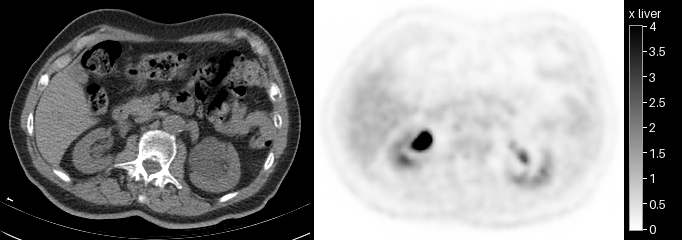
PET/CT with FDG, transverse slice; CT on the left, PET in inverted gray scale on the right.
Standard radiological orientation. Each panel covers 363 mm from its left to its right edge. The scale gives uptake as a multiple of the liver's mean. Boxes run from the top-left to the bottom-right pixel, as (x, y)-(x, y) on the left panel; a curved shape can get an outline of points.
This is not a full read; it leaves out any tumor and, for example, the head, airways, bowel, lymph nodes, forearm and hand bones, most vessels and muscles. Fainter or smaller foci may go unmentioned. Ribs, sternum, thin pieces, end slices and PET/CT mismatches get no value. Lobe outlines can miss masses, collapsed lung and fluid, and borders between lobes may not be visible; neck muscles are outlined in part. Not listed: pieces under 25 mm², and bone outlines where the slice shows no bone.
The slice passes through the abdomen.
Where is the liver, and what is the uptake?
At (35, 65)-(97, 165); mean uptake on this slice 1.0 times the whole liver's mean.
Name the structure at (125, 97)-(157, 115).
Pancreas, mean uptake 0.8 times the liver's.
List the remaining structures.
Gallbladder: (70, 65)-(87, 83); mean uptake 0.7 times the liver's
Right kidney: (72, 128)-(111, 173); mean uptake 1.7 times the liver's
Aorta: (162, 115)-(183, 132); mean uptake 0.9 times the liver's
Left deep back muscles: (150, 187)-(203, 214); mean uptake 0.4 times the liver's
Right ribs: (38, 78)-(46, 86) and (28, 114)-(32, 133) and (54, 170)-(68, 180)
Vertebra: (118, 131)-(179, 187); mean uptake 0.8 times the liver's
Inferior vena cava: (136, 113)-(151, 121)
Right psoas: (122, 136)-(135, 158)
Right deep back muscles: (79, 174)-(137, 203); mean uptake 0.5 times the liver's
Left psoas: (173, 148)-(183, 175)
Left ribs: (271, 86)-(280, 99) and (275, 115)-(281, 126) and (265, 154)-(272, 168) and (221, 193)-(236, 201)
Left kidney: (190, 144)-(239, 192); mean uptake 1.1 times the liver's
Increased uptake in or close to the left kidney lies at (206, 153)-(213, 162); peak uptake 2.8 times the liver's mean. On PET there is increased uptake at (84, 155)-(96, 164) and (96, 130)-(118, 151), in or next to the right kidney (brightest of these: peak over 4 x liver, where the scale ends).